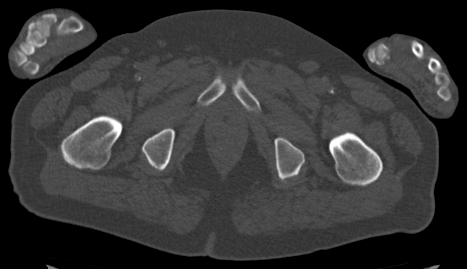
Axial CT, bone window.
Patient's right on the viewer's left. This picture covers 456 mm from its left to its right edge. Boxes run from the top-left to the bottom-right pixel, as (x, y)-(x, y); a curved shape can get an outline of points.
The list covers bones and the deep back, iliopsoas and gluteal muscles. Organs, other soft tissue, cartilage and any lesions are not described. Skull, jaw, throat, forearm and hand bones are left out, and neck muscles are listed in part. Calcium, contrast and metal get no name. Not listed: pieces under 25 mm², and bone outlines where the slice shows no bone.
The slice passes through the pelvis.
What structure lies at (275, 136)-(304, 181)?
Left ischium.
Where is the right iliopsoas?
At (96, 87)-(123, 112).
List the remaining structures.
Right pubic bone: (198, 75)-(224, 106)
Left femur: (329, 132)-(382, 186)
Right femur: (60, 115)-(122, 169)
Left gluteus maximus: (236, 188)-(392, 234)
Right ischium: (142, 128)-(175, 170)
Left pubic bone: (231, 75)-(261, 115)
Left iliopsoas: (335, 105)-(358, 130)
Right gluteus maximus: (47, 167)-(198, 231)